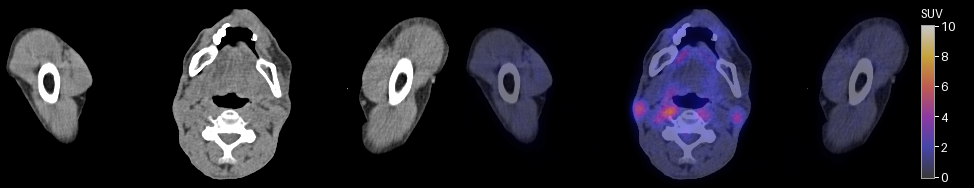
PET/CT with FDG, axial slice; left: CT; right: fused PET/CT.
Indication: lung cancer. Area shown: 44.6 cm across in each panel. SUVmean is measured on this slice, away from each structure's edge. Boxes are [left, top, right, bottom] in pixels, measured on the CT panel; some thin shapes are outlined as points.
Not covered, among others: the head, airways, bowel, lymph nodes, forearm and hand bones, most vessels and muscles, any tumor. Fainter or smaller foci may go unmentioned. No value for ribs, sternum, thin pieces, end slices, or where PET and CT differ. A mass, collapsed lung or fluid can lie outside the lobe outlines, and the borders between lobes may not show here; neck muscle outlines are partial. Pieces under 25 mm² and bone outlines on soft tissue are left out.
Level of the middle cervical spine.
Left humerus, [389, 58, 412, 105], SUVmean 0.4. Right humerus [38, 62, 59, 103]: SUVmean 0.3. Cervical vertebrae (parts of two levels), [221, 110, 238, 118] and outline 209,116 212,119 220,116 229,125 243,119 246,122 243,128 254,132 254,140 239,141 232,147 232,163 221,160 224,150 214,140 203,137 203,130 215,124, SUVmean 1.5.
A focus of increased uptake lies at the level of the middle of the neck, right of the midline, next to the spine, at [192, 86, 219, 124]; peak SUV 6.4 in this picture. There is a focus of increased uptake at the level of the middle of the neck, far right of the midline (peak SUV 5.0 in this picture), at [173, 100, 186, 118]. There is a focus of increased uptake at the level of the middle of the neck, far left of the midline (peak SUV 4.1 in this picture), at [271, 111, 282, 123]. A focus of increased uptake lies at the level of the middle of the neck, left of the midline, next to the spine, at [235, 106, 250, 120]; peak SUV 3.7 in this picture. Focal uptake at the level of the middle of the neck, over 4 cm in front of the spine, near the midline, at [214, 49, 228, 63]: peak SUV 3.5 in this picture. At the edge of a vertebra, degenerative change or muscle can take up FDG; infection, inflammation or a tumor can look the same.